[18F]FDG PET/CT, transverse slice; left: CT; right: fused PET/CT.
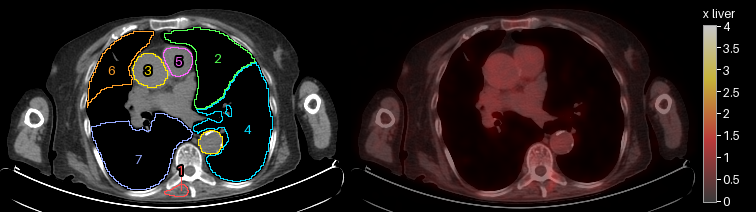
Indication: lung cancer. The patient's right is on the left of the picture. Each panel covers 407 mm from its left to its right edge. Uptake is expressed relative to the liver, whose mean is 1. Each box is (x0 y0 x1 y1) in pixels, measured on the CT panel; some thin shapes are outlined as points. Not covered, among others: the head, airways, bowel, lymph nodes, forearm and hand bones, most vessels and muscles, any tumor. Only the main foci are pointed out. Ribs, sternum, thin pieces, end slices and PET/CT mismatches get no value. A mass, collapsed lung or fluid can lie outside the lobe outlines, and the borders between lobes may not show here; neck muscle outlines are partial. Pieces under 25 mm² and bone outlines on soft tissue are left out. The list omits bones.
Thoracic level.
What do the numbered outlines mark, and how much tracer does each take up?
1: right deep back muscles
2: left upper lobe, mean uptake 0.1 times the liver's
3: aorta, mean uptake 0.8 times the liver's
4: left lower lobe, mean uptake 0.1 times the liver's
5: pulmonary artery, mean uptake 0.8 times the liver's
6: right upper lobe, mean uptake 0.2 times the liver's
7: right lower lobe, mean uptake 0.2 times the liver's
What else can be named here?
Right middle lobe: (87 85 131 125); mean uptake 0.1 times the liver's
Left atrium: (161 94 185 111)
Left deep back muscles: (195 182 219 194)